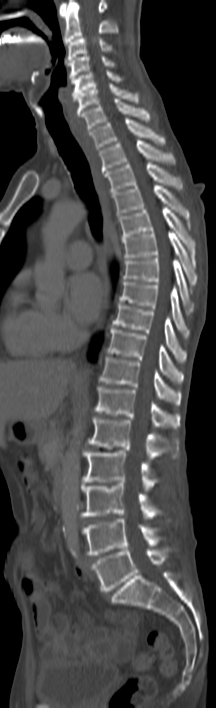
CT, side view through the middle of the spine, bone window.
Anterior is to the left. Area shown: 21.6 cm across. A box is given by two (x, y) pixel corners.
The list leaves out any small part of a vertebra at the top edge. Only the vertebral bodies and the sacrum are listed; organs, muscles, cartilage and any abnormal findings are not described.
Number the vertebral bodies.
Vertebral bodies, top to bottom:
C1: (59, 3)-(65, 17) (anterior arch)
C2: (64, 0)-(81, 44) (cut by the top edge)
C3: (68, 39)-(85, 56)
C4: (71, 57)-(88, 72)
C5: (74, 75)-(93, 92)
C6: (76, 90)-(97, 106)
C7: (85, 108)-(105, 125)
T1: (93, 126)-(113, 146)
T2: (102, 147)-(124, 167)
T3: (108, 168)-(133, 189)
T4: (114, 189)-(143, 212)
T5: (121, 213)-(150, 236)
T6: (124, 234)-(156, 257)
T7: (125, 261)-(157, 281)
T8: (124, 282)-(157, 305)
T9: (116, 306)-(151, 329)
T10: (109, 330)-(146, 356)
T11: (103, 358)-(138, 383)
T12: (98, 387)-(135, 413)
L1: (92, 420)-(129, 446)
L2: (88, 450)-(124, 479)
L3: (86, 485)-(123, 515)
L4: (86, 519)-(126, 554)
L5: (95, 552)-(135, 590)
Sacrum and coccyx: (111, 570)-(201, 695)